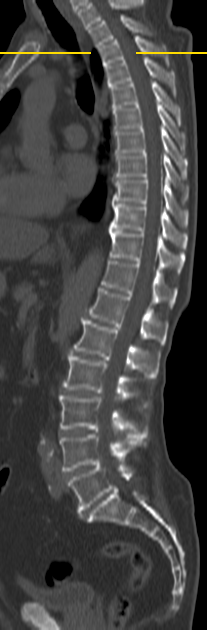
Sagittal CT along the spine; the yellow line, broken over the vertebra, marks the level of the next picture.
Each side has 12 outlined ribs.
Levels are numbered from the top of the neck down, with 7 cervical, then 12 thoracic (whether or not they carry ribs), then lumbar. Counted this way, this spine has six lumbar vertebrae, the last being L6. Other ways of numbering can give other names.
The line crosses the T3 vertebral body.
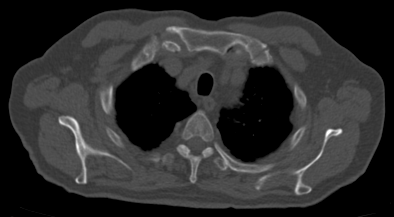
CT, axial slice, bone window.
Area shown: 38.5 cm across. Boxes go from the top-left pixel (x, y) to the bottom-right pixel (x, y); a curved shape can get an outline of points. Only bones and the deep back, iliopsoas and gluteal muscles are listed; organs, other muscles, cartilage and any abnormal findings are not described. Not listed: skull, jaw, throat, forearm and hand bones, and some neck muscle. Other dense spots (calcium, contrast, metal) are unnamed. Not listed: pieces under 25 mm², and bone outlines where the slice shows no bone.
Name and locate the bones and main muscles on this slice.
T3 vertebra at (182, 111) to (213, 141) and outline (177, 147) (188, 151) (192, 156) (202, 156) (213, 151) (211, 155) (200, 159) (197, 163) (194, 182) (189, 179) (191, 176) (191, 162) (178, 152). Part of T4 at (214, 157) to (225, 169) and (163, 153) to (173, 161) and (203, 147) to (211, 153) and (181, 145) to (188, 150). Left 1st rib at (252, 42) to (271, 64). Left 2nd rib: (294, 86) to (305, 109). The left 3rd rib is at (291, 126) to (304, 149). The left 4th rib is at outline (214, 141) (236, 162) (258, 167) (271, 166) (259, 172) (235, 170) (220, 156) (213, 146). Right 1st rib: (132, 45) to (154, 70). Right 2nd rib at (101, 86) to (111, 113). The right 3rd rib is at (106, 128) to (122, 147). The right 4th rib is at (151, 155) to (162, 161). The sternum is at (173, 26) to (241, 53). The right clavicle is at (163, 40) to (180, 51). Left scapula at outline (329, 128) (340, 128) (342, 132) (327, 140) (320, 157) (303, 173) (301, 180) (310, 188) (308, 192) (294, 192) (292, 174) (283, 178) (270, 176) (257, 188) (259, 180) (269, 169) (283, 166) (298, 170) (313, 160). Right scapula: outline (66, 115) (77, 121) (82, 137) (91, 147) (106, 150) (115, 157) (118, 163) (116, 165) (113, 162) (115, 159) (109, 156) (91, 155) (86, 159) (86, 182) (78, 183) (76, 178) (82, 171) (82, 165) (76, 152) (75, 138) (73, 133) (58, 121) (60, 116). The left deep back muscles are at (200, 160) to (225, 181). Right deep back muscles at (160, 157) to (188, 178).